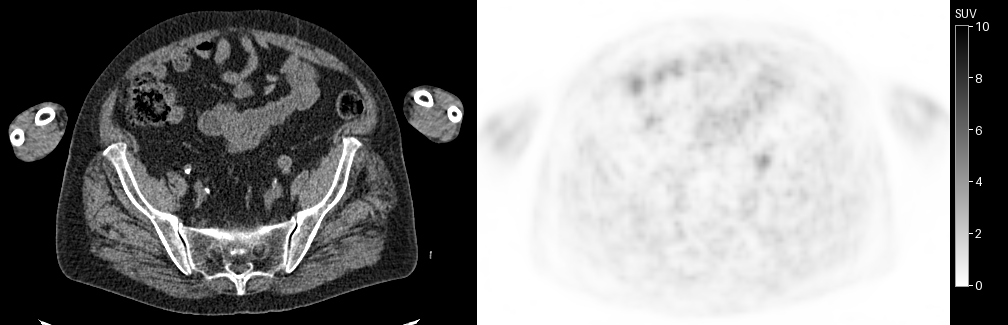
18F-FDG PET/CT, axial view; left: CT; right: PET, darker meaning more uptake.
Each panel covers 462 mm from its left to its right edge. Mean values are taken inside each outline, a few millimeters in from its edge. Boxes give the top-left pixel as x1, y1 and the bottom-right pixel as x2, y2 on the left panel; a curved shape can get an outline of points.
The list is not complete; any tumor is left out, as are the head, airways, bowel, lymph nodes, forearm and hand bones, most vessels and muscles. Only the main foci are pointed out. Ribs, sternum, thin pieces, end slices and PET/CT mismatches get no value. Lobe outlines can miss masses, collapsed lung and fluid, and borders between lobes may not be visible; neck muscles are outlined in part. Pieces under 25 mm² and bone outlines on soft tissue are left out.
Pelvis.
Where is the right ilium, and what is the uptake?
Outline 114,143 126,145 124,154 139,191 157,209 176,218 178,236 190,269 187,273 174,264 150,218 128,197 116,168 104,154 105,149; SUVmean 1.1.
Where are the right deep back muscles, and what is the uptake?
At x1=207 y1=279 x2=232 y2=291; SUVmean 0.7.
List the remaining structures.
Right iliac vein: x1=193 y1=182 x2=203 y2=193
Right gluteus minimus: outline 104,163 112,166 119,185 146,217 146,224 137,221 119,204 102,168; SUVmean 0.7
Left iliac vein: x1=270 y1=185 x2=283 y2=197
Right gluteus maximus: outline 97,240 138,252 175,269 198,288 198,294 181,296 131,278 94,253 91,243; SUVmean 0.6
Left deep back muscles: x1=250 y1=279 x2=270 y2=291
Left gluteus medius: outline 373,160 386,169 392,185 392,204 380,219 362,222 338,238 319,242 319,235 328,223 364,190; SUVmean 0.9
Right iliac artery: x1=185 y1=165 x2=190 y2=171
Sacrum: x1=179 y1=220 x2=293 y2=293; SUVmean 0.8
Right gluteus medius: outline 90,169 96,169 103,178 115,207 130,222 146,229 160,242 158,250 137,247 91,227 84,205 85,175; SUVmean 0.8
Right iliopsoas: x1=130 y1=158 x2=184 y2=210; SUVmean 0.8
Left ilium: outline 348,137 355,138 360,145 350,160 343,194 321,218 303,258 287,271 288,246 296,230 294,220 299,212 317,205 327,193 344,156 344,138; SUVmean 1.0
Left gluteus minimus: outline 358,151 363,151 367,157 360,188 333,213 331,209 344,194 351,160 354,152; SUVmean 0.9
Left gluteus maximus: x1=285 y1=232 x2=381 y2=290; SUVmean 0.8
Left iliopsoas: x1=291 y1=142 x2=343 y2=207; SUVmean 0.9
Left iliac artery: x1=277 y1=155 x2=292 y2=171